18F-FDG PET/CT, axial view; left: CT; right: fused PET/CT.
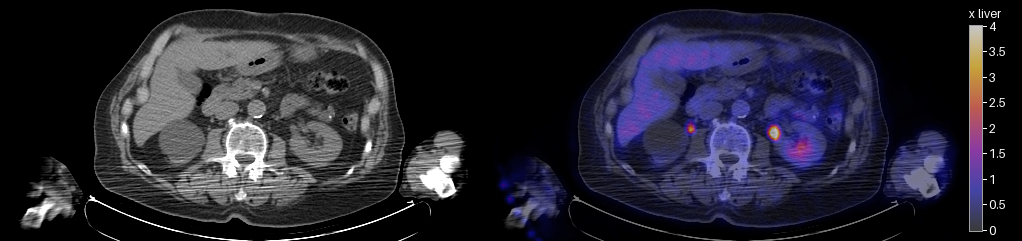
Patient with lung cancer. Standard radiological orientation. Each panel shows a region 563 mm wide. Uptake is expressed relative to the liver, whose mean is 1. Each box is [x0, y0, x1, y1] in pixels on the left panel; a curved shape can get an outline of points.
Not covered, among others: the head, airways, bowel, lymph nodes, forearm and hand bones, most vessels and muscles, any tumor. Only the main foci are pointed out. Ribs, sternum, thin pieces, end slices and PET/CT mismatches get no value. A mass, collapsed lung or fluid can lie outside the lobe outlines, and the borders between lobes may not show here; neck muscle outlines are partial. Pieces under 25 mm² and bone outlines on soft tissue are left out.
Abdominal level.
Gallbladder [178, 69, 201, 93]: mean uptake 0.4 times the liver's. The left kidney is at [289, 121, 342, 164], mean uptake 1.0 times the liver's. Right kidney at [160, 125, 196, 161]. Liver, outline 196,35 201,37 202,42 267,42 273,44 273,47 223,68 178,68 178,82 194,97 190,113 171,120 151,134 142,145 138,145 133,136 133,120 139,108 150,97 151,78 157,60 170,44, mean uptake on this slice 0.9 times the whole liver's mean. Pancreas [218, 78, 255, 100] and [314, 108, 327, 118]: mean uptake 0.5 times the liver's. Stomach, [236, 50, 281, 74] and [293, 46, 313, 59], mean uptake 0.5 times the liver's. The aorta is at [247, 100, 265, 116], mean uptake 0.7 times the liver's. The inferior vena cava is at [215, 101, 238, 119], mean uptake 0.5 times the liver's. Left deep back muscles, [247, 174, 300, 205], mean uptake 0.3 times the liver's. The right deep back muscles are at [180, 168, 235, 202], mean uptake 0.3 times the liver's. Left psoas, [269, 136, 285, 165], mean uptake 0.2 times the liver's. Right psoas, [205, 129, 221, 156], mean uptake 0.2 times the liver's. The left humerus is at [421, 175, 432, 188] and [440, 168, 450, 174]. The vertebrae (parts of two levels) are at [207, 124, 273, 178] and [229, 168, 235, 176] and [249, 172, 255, 178] and [236, 192, 245, 199], mean uptake 0.7 times the liver's. The right rib is at [138, 164, 149, 173].
Increased uptake in or close to the left kidney lies at [284, 126, 295, 139]; peak above 4 times the liver's mean, the top of the scale.
There is also increased uptake at [204, 125, 209, 132] (peak uptake 3.5 times the liver's mean).